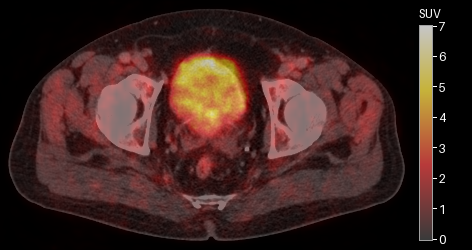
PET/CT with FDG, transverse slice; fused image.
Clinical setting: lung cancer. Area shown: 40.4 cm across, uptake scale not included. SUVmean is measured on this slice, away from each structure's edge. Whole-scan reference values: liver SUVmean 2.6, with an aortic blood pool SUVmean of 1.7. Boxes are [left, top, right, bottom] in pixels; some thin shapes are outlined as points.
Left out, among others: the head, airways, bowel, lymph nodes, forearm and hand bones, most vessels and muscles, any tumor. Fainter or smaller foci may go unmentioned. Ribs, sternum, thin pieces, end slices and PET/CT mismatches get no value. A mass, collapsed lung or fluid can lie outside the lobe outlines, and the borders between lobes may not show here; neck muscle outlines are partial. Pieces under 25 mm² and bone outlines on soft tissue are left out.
Pelvic level.
The urinary bladder is at [173, 53, 241, 107], peak SUV 6.9 in this picture. Left external iliac or femoral artery: [295, 58, 308, 67]. Right external iliac or femoral artery at [119, 51, 129, 61]. The left external iliac or femoral vein is at [278, 61, 294, 75]. The right external iliac or femoral vein is at [132, 56, 148, 70]. Left gluteus maximus, [230, 159, 379, 218], SUVmean 0.6. Right gluteus maximus [39, 158, 185, 218]: SUVmean 0.7. Left gluteus medius [329, 107, 376, 164]: SUVmean 1.1. Right gluteus medius, [39, 99, 82, 163], SUVmean 1.1. Left gluteus minimus, outline 349,94 357,99 357,107 348,129 337,140 320,149 324,136 340,118 344,99, SUVmean 1.1. Right gluteus minimus [72, 111, 108, 146]: SUVmean 1.4. Left iliopsoas, [301, 64, 340, 87], SUVmean 0.8. Right iliopsoas, [83, 56, 123, 80], SUVmean 1.0. The left hip bone around the acetabulum is at [262, 80, 321, 158], SUVmean 1.2. The right ilium and acetabulum are at [98, 75, 163, 154], SUVmean 1.1. Sacrum: [184, 195, 233, 209]. Left femur, [284, 93, 327, 135], SUVmean 0.6. Right femur, [98, 90, 136, 127], SUVmean 0.6.
On PET there is increased uptake at [176, 57, 237, 122], [234, 91, 242, 97] and [238, 102, 242, 107], in or next to the urinary bladder (brightest of these: peak SUV 6.9 in this picture).